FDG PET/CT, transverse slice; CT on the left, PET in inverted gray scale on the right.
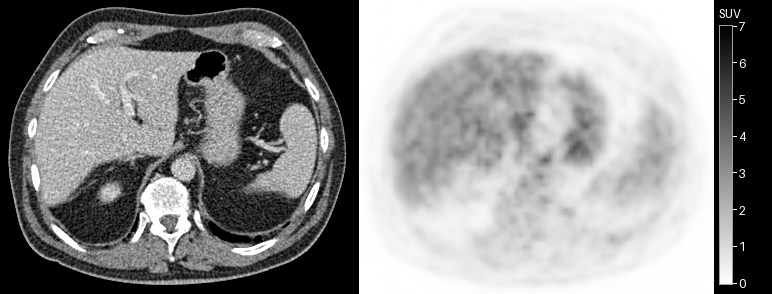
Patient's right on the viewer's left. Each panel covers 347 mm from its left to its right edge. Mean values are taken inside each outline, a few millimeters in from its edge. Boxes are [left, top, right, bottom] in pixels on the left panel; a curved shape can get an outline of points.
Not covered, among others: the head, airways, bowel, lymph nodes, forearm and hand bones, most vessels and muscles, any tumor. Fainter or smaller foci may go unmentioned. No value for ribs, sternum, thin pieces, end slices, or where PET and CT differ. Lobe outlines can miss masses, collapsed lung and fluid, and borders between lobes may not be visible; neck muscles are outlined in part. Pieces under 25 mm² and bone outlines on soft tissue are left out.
The slice passes through the abdomen.
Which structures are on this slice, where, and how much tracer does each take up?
Structures:
Right adrenal: [119, 154, 143, 166]
Right kidney: [98, 182, 120, 201]
Liver: [35, 47, 198, 204]; mean SUV 2.6
Lower lobe of the left lung: [210, 225, 246, 240]
Spleen: [252, 104, 315, 196]; mean SUV 2.0
Stomach with its contents: [184, 50, 245, 164]; mean SUV 2.2; in or next to it: SUV up to 4.8 here
Aorta: [170, 157, 195, 180]; mean SUV 2.4
IVC: [135, 139, 160, 155]; mean SUV 1.9
Portal or splenic vein: [118, 79, 134, 118] and [253, 137, 278, 152]
Left paraspinal muscles: [176, 236, 229, 264]; mean SUV 0.8
Right paraspinal muscles: [110, 238, 166, 266]; mean SUV 1.0
Vertebrae (parts of two levels): [146, 179, 189, 229] and [153, 227, 188, 253]
Right ribs: [44, 70, 58, 89] and [29, 119, 35, 135] and [32, 164, 38, 189] and [131, 213, 149, 241] and [52, 224, 80, 249]
Left ribs: [306, 79, 318, 98] and [321, 128, 328, 149] and [306, 182, 318, 209] and [193, 211, 204, 230] and [235, 239, 277, 253]